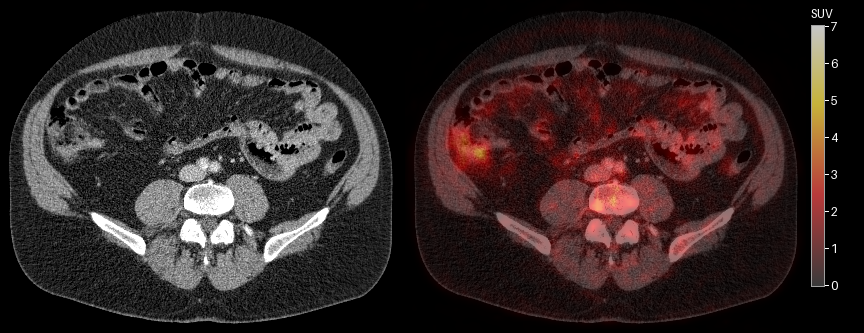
18F-FDG PET/CT, transverse slice; CT on the left, PET fused with CT on the right.
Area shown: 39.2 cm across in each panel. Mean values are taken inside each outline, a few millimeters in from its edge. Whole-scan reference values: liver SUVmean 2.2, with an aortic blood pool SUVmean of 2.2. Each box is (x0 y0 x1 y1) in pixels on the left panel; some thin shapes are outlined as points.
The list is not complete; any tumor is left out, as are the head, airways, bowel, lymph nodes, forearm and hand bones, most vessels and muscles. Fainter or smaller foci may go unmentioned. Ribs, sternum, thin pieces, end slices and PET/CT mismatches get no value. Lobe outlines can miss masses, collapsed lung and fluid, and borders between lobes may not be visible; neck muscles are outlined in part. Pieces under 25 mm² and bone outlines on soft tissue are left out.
Lower abdomen, at the iliac crests.
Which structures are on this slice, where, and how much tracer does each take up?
Anatomy and uptake:
- Left common iliac artery: (209 161 220 172)
- Right common iliac artery: (198 158 208 169)
- IVC: (180 164 202 180)
- Left paraspinal muscles: (212 244 260 288); mean SUV 0.8
- Right paraspinal muscles: (148 237 199 285); mean SUV 0.7
- Left gluteus medius: (285 230 321 254); mean SUV 0.4
- Right gluteus medius: (100 232 123 246)
- Left psoas muscle: (229 177 265 220); mean SUV 1.2
- Right psoas muscle: (137 181 180 223); mean SUV 1.0
- Left iliac bone: outline 323,209 327,209 327,214 321,223 289,242 273,259 265,260 265,246 272,237 301,227; mean SUV 1.5
- Right iliac bone: outline 92,213 142,238 144,253 137,253 127,243 101,228 92,219; mean SUV 0.9
- Vertebrae (parts of two levels): (185 183 233 214) and (180 220 196 239) and (221 220 233 242) and (186 226 205 246) and (211 227 228 243) and (246 227 251 234); mean SUV 2.6